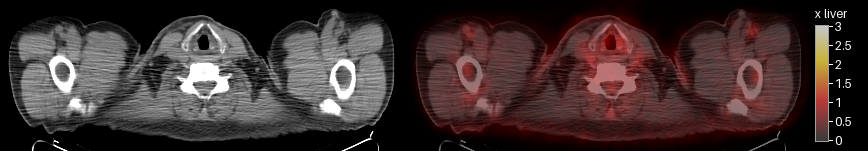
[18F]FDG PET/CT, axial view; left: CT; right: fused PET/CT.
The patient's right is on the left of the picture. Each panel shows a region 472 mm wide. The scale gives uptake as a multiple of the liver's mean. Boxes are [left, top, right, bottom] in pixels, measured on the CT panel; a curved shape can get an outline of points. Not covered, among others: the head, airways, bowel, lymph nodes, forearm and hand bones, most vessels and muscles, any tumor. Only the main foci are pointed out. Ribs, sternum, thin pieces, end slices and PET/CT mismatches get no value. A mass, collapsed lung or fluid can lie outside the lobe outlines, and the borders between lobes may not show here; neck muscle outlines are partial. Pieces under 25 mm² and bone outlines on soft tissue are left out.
Level of the lower cervical spine.
The left deep back muscles (part) are at [210, 95, 232, 117], mean uptake 0.5 times the liver's. The right deep back muscles (part) are at [171, 93, 196, 115], mean uptake 0.4 times the liver's. The left humerus is at [330, 59, 354, 98], mean uptake 0.4 times the liver's. The right humerus is at [50, 55, 75, 92], mean uptake 0.5 times the liver's. The left scapula is at [322, 99, 340, 114]. Right scapula at [70, 99, 78, 106]. Cervical vertebrae (parts of two levels): [197, 63, 211, 66] and [177, 65, 230, 93].